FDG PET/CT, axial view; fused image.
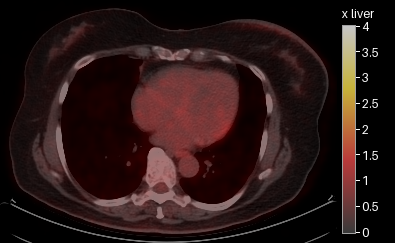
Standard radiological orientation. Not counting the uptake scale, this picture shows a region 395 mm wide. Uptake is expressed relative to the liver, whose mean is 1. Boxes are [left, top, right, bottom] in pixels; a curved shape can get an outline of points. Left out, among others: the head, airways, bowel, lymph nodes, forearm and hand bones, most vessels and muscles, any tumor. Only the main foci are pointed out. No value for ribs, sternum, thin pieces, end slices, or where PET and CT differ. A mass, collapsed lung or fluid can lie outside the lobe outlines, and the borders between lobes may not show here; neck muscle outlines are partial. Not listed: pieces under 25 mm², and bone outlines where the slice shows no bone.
Chest.
Structures:
- Left lower lobe: [181, 123, 262, 203]; mean uptake 0.3 times the liver's
- Right lower lobe: [62, 101, 152, 198]; mean uptake 0.3 times the liver's
- Right middle lobe: [63, 55, 139, 121]; mean uptake 0.2 times the liver's
- Left upper lobe: [231, 66, 265, 130]; mean uptake 0.2 times the liver's
- Myocardium: outline 214,73 230,75 236,81 239,90 238,107 231,125 220,137 201,141 199,137 215,131 227,118 233,100 230,83 216,78 177,115 175,109 200,81
- Left atrium: [155, 119, 198, 148]; mean uptake 0.7 times the liver's
- Right atrium: [130, 84, 173, 129]; mean uptake 0.7 times the liver's
- Left ventricle: [177, 79, 232, 136]; mean uptake 0.7 times the liver's
- Right ventricle: [151, 66, 214, 109]; mean uptake 0.6 times the liver's
- Aorta: [178, 154, 199, 177]; mean uptake 0.7 times the liver's
- Left deep back muscles: [163, 202, 197, 219]; mean uptake 0.3 times the liver's
- Right deep back muscles: [120, 202, 155, 216]; mean uptake 0.3 times the liver's
- Left scapula: [260, 170, 269, 178]
- Sternum: [157, 48, 182, 59]
- Vertebrae (parts of two levels): [146, 156, 175, 187] and [134, 192, 185, 205] and [157, 207, 162, 217]; mean uptake 0.6 times the liver's
- Right ribs: [74, 56, 92, 69] and [59, 84, 67, 103] and [57, 127, 69, 177] and [96, 194, 136, 205]
- Left ribs: [250, 66, 264, 81] and [266, 94, 271, 113] and [259, 131, 266, 160] and outline 241,192 235,201 222,209 200,208 187,203 183,197 187,196 192,201 203,204 216,205 231,199